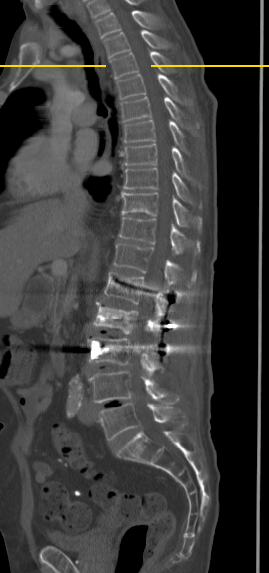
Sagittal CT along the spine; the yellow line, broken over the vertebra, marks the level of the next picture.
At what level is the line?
The slice is at T4.
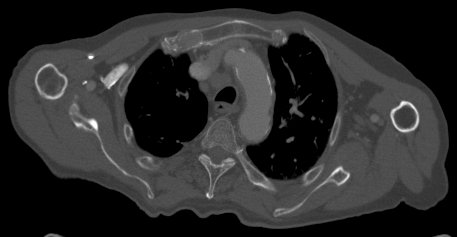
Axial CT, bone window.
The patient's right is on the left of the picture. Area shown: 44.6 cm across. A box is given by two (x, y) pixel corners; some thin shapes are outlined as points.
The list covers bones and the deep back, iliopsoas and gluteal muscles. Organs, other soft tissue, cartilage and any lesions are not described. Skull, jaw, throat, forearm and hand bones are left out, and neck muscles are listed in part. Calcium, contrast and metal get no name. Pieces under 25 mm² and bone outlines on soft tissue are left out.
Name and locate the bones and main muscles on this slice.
T4 at (201, 119)-(238, 152) and outline (199, 156) (209, 159) (214, 165) (233, 162) (232, 166) (216, 179) (213, 195) (210, 198) (207, 196) (210, 176). Part of T5 at (224, 157)-(233, 161) and (201, 154)-(209, 158). Left rib 2 at (306, 32)-(327, 61). Left rib 3 at (328, 116)-(339, 145). Left rib 4: (302, 166)-(322, 184). Left rib 5 at outline (240, 151) (243, 157) (269, 181) (272, 188) (264, 187) (251, 180) (238, 157). The right rib 1 is at (162, 38)-(178, 52). Right rib 2 at (119, 70)-(133, 96). The right rib 3 is at (124, 125)-(132, 142). The right rib 4 is at (138, 156)-(156, 169). Sternum: (200, 20)-(265, 44). Left humerus: (390, 100)-(419, 132). The right humerus is at (34, 62)-(68, 100). The left scapula is at outline (338, 164) (349, 170) (349, 176) (342, 184) (327, 182) (312, 192) (297, 208) (287, 213) (275, 214) (278, 207) (290, 208) (298, 204). Right scapula at outline (75, 97) (81, 112) (96, 120) (99, 136) (109, 156) (127, 173) (144, 180) (152, 192) (151, 198) (142, 181) (123, 173) (108, 159) (92, 132) (74, 123) (69, 107). Left paraspinal muscles: (219, 173)-(249, 195). Right paraspinal muscles at (177, 165)-(207, 189).